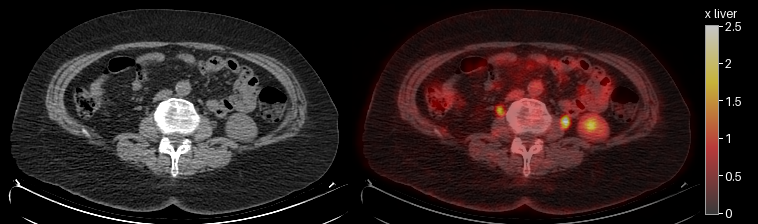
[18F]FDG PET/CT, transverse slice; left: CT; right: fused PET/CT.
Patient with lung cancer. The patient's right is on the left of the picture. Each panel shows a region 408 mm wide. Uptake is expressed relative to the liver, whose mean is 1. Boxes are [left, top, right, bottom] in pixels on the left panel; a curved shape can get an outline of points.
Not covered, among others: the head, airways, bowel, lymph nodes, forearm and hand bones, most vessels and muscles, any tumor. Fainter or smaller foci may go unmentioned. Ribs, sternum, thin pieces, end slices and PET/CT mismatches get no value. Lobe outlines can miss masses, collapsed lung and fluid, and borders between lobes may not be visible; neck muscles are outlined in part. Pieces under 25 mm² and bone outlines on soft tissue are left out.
Abdominal level.
Left kidney, [225, 113, 257, 140], mean uptake 1.2 times the liver's. The aorta is at [175, 80, 190, 96]. The inferior vena cava is at [152, 89, 172, 101]. The left deep back muscles are at [180, 146, 228, 175], mean uptake 0.3 times the liver's. Right deep back muscles, [120, 147, 169, 173], mean uptake 0.3 times the liver's. Left psoas: [197, 117, 211, 138]. The right psoas is at [139, 114, 153, 138], mean uptake 0.5 times the liver's. Vertebrae (parts of two levels): [155, 99, 198, 131] and [159, 138, 168, 151] and [184, 140, 190, 148] and outline 166,144 175,152 182,145 187,147 187,150 178,156 176,163 177,173 175,175 171,173 171,156 163,151.
There is increased uptake at [210, 117, 215, 124] (peak above 2.5 times the liver's mean, the top of the scale).